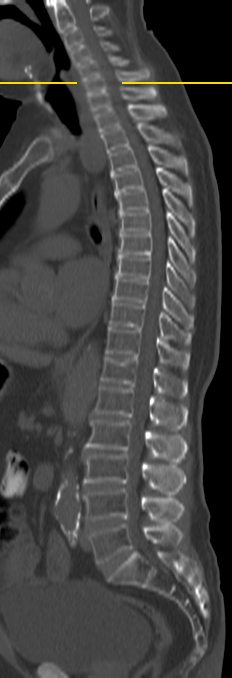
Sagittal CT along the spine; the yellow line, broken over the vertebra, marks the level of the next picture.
The slice is at C6.
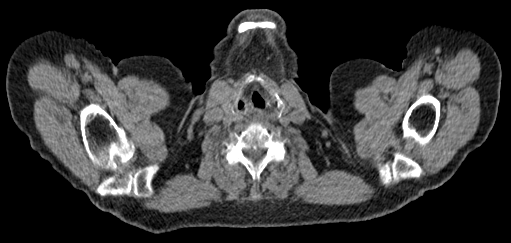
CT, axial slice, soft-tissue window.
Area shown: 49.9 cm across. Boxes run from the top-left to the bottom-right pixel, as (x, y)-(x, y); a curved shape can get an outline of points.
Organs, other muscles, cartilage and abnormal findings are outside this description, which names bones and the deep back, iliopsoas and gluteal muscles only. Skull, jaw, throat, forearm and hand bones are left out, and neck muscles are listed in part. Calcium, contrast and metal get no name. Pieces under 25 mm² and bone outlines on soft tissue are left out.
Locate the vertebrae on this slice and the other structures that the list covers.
Labeled structures:
C6 vertebra: (226, 126)-(285, 179)
Left clavicle: (380, 166)-(391, 182)
Right clavicle: (132, 167)-(157, 194)
Left humerus: (402, 95)-(439, 146)
Right humerus: (80, 104)-(132, 172)
Left scapula: (392, 153)-(421, 178)
Right scapula: (98, 165)-(132, 194)
Left deep back muscles (part): (264, 163)-(294, 193)
Right deep back muscles (part): (215, 165)-(245, 191)